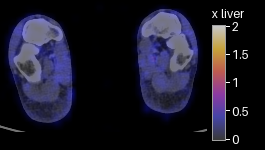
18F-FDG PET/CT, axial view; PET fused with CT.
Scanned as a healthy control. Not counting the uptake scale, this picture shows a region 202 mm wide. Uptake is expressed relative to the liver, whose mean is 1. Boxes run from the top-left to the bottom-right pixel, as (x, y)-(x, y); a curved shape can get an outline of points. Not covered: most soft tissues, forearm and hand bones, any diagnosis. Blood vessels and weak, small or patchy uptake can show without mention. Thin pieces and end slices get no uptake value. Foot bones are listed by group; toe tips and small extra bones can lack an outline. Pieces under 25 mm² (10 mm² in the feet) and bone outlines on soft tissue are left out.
The slice passes through the ankles or feet.
Outlined structures:
- Left tarsal bones: (142, 12)-(192, 72); mean uptake 0.1 times the liver's
- Right tarsal bones: (14, 19)-(61, 83); mean uptake 0.1 times the liver's